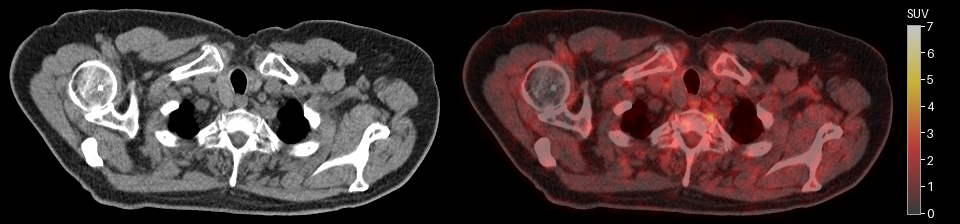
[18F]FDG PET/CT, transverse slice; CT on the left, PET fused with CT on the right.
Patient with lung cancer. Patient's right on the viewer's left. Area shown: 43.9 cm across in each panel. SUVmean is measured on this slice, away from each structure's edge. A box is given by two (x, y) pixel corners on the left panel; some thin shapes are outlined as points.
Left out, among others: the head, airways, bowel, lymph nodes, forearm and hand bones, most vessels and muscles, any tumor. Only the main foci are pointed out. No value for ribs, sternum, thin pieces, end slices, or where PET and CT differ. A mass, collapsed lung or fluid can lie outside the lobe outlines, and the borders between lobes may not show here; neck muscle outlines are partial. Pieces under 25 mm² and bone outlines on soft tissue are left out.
Lower neck and top of the chest.
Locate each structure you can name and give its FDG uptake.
Left upper lobe: (279, 102)-(307, 142). Right upper lobe at (170, 103)-(197, 136). Left thyroid lobe: (238, 66)-(261, 91). Right thyroid lobe, (216, 66)-(237, 102), SUVmean 1.3. Left deep back muscles (242, 153)-(274, 183): SUVmean 1.2. Right deep back muscles, (196, 150)-(230, 178), SUVmean 1.4. Left clavicle, (259, 54)-(298, 83), SUVmean 1.8. Right clavicle (168, 46)-(222, 80): SUVmean 1.9. The right humerus is at (67, 60)-(117, 113), SUVmean 0.5. Left scapula, outline (371, 122) (382, 123) (389, 133) (369, 144) (363, 171) (365, 189) (350, 189) (357, 176) (352, 164) (334, 165) (312, 175) (324, 162) (352, 150), SUVmean 1.2. Right scapula, (84, 93)-(138, 136) and (80, 138)-(101, 165), SUVmean 0.9. The vertebrae (parts of two levels) are at (221, 110)-(260, 132) and outline (222, 131) (224, 131) (226, 133) (227, 138) (229, 139) (230, 144) (236, 150) (240, 150) (241, 148) (243, 148) (245, 146) (245, 143) (250, 138) (251, 134) (255, 134) (259, 139) (264, 140) (265, 142) (272, 143) (272, 146) (274, 147) (274, 150) (270, 153) (262, 152) (261, 150) (257, 149) (248, 149) (246, 152) (242, 152) (240, 154) (240, 158) (238, 159) (237, 167) (235, 168) (235, 181) (234, 184) (230, 184) (230, 179) (231, 176) (233, 175) (233, 170) (235, 169) (235, 157) (233, 156) (233, 151) (228, 149) (227, 146) (204, 147) (201, 144) (202, 140) (206, 139) (207, 137) (210, 136) (217, 136), SUVmean 2.1. Right ribs at (161, 102)-(178, 115) and (196, 123)-(217, 141) and (156, 131)-(175, 146). Left ribs: (304, 108)-(318, 127) and (260, 124)-(281, 147) and (290, 142)-(317, 155).